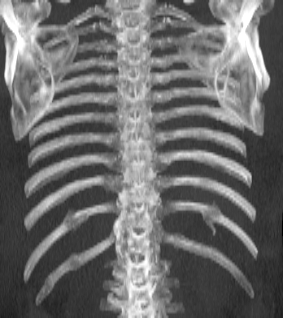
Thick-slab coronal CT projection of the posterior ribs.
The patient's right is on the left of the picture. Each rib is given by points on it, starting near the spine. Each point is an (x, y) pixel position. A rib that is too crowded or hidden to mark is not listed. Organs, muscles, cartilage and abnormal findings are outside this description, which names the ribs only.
Right 1st rib: (101, 12) (81, 19)
Left 1st rib: (159, 11) (180, 14)
Right 2nd rib: (103, 28) (82, 31) (62, 37)
Left 2nd rib: (161, 26) (181, 23) (202, 26)
Right 3rd rib: (104, 47) (84, 48)
Left 3rd rib: (163, 43) (182, 38) (205, 46)
Right 4th rib: (105, 64) (84, 64)
Left 4th rib: (163, 62)
Right 5th rib: (105, 79) (84, 79) (63, 86)
Left 5th rib: (163, 77) (184, 74)
Right 6th rib: (105, 98) (84, 98) (63, 103)
Left 6th rib: (163, 97) (184, 92) (205, 93)
Right 7th rib: (105, 116) (84, 117) (64, 122)
Left 7th rib: (163, 115) (184, 110) (205, 111)
Right 8th rib: (106, 138) (85, 138) (65, 141)
Left 8th rib: (164, 135) (185, 132) (206, 133)
Right 9th rib: (108, 160) (87, 159) (67, 166)
Left 9th rib: (166, 157) (187, 155) (208, 158)
Right 10th rib: (109, 181) (88, 182) (67, 190)
Left 10th rib: (167, 181) (188, 180) (209, 185)
Right 11th rib: (109, 206) (88, 211) (67, 222)
Left 11th rib: (167, 207) (188, 204) (209, 214)
Right 12th rib: (108, 242) (87, 254) (68, 264)
Left 12th rib: (167, 237) (187, 244) (208, 251)